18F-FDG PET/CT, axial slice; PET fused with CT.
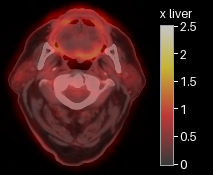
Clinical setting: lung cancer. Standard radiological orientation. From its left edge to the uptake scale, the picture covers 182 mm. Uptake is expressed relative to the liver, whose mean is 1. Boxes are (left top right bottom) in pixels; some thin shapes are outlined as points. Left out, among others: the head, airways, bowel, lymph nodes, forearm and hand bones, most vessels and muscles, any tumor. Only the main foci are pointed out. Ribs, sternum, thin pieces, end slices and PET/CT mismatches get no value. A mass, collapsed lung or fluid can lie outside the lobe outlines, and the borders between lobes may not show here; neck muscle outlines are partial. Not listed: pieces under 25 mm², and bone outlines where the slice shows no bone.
Level of the upper cervical spine.
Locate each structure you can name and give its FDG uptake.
Structures:
Cervical vertebrae (parts of two levels): outline 61,75 68,75 69,82 59,93 76,104 92,93 85,83 84,75 93,76 100,81 109,79 113,85 100,91 89,104 73,109 56,96 53,82 and (71 75 82 87) and (40 80 47 85); mean uptake 0.5 times the liver's